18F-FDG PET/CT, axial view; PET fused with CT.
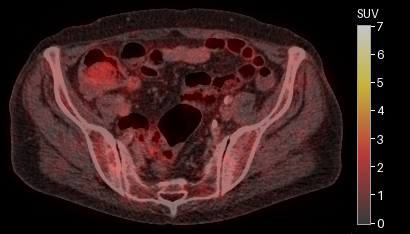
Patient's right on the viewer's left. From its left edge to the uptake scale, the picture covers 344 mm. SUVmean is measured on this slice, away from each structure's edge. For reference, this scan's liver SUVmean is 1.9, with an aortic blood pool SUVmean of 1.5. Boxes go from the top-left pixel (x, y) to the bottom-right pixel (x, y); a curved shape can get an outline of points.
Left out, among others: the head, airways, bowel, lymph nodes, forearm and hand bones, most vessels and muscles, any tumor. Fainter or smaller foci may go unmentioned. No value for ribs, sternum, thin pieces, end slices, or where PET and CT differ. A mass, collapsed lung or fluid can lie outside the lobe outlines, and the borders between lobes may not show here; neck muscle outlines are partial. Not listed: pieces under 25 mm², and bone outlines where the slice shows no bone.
The slice passes through the pelvis.
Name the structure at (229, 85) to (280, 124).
Left iliopsoas, SUVmean 0.7.
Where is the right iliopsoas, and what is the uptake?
At (66, 84) to (117, 126); SUVmean 0.8.
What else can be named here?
Right gluteus minimus: outline (44, 65) (50, 73) (51, 90) (57, 104) (76, 125) (79, 133) (67, 126) (47, 104) (41, 72)
Right gluteus medius: outline (29, 85) (34, 85) (48, 112) (83, 145) (90, 156) (90, 166) (78, 166) (44, 138) (27, 109) (24, 93); SUVmean 0.6
Left ilium: outline (291, 47) (303, 49) (304, 59) (295, 72) (289, 108) (264, 130) (244, 177) (222, 194) (222, 161) (230, 136) (241, 127) (261, 121) (278, 105) (287, 80); SUVmean 1.3
Left gluteus minimus: outline (298, 73) (302, 73) (302, 100) (299, 109) (287, 123) (269, 132) (271, 124) (291, 104); SUVmean 0.7
Right ilium: outline (50, 46) (59, 49) (60, 74) (72, 106) (86, 121) (102, 127) (114, 139) (120, 161) (118, 189) (110, 188) (96, 171) (83, 130) (56, 102) (52, 69) (43, 54); SUVmean 1.3
Left gluteus maximus: outline (301, 150) (310, 151) (313, 156) (313, 167) (308, 172) (243, 200) (231, 200) (235, 191) (261, 174) (284, 165); SUVmean 0.5
Left iliac vein: (221, 107) to (231, 120)
Right gluteus maximus: outline (40, 144) (51, 148) (64, 164) (116, 191) (133, 206) (128, 209) (121, 207) (55, 180) (38, 163); SUVmean 0.5
Right iliac vein: (118, 102) to (130, 115)
Left gluteus medius: outline (309, 76) (316, 79) (322, 99) (322, 113) (316, 126) (282, 157) (262, 169) (252, 169) (255, 156) (272, 134) (305, 107); SUVmean 0.7
Sacrum: outline (224, 141) (217, 197) (185, 201) (175, 207) (174, 215) (166, 204) (127, 197) (118, 142) (131, 158) (138, 180) (151, 187) (176, 179) (197, 184) (204, 178) (205, 165); SUVmean 1.1
Right iliac artery: (115, 94) to (123, 103)
Left iliac artery: (224, 96) to (231, 103)